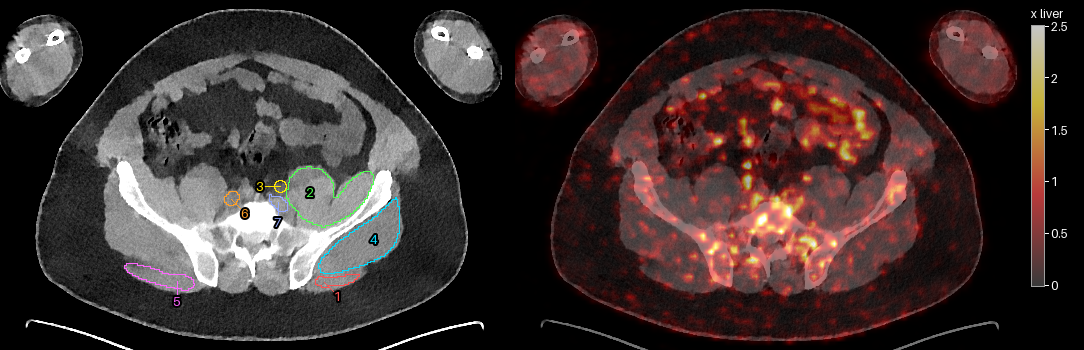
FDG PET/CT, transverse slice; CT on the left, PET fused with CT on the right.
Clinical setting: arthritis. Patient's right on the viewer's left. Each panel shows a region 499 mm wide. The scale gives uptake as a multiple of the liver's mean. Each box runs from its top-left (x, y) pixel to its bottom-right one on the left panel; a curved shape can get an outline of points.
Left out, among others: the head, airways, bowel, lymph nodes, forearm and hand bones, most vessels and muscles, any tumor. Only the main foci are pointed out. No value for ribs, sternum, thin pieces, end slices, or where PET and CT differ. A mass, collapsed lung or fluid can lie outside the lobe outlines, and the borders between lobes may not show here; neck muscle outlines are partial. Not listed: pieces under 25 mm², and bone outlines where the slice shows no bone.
Pelvic level.
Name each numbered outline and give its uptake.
1: left gluteus maximus
2: left iliopsoas, mean uptake 0.3 times the liver's
3: left iliac artery
4: left gluteus medius, mean uptake 0.3 times the liver's
5: right gluteus maximus, mean uptake 0.2 times the liver's
6: right iliac vein
7: left iliac vein
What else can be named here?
Right iliac artery: (238, 186) to (247, 191)
Left deep back muscles: (258, 259) to (285, 292); mean uptake 0.3 times the liver's
Right deep back muscles: (221, 259) to (247, 290); mean uptake 0.5 times the liver's
Right gluteus medius: (104, 196) to (190, 270); mean uptake 0.3 times the liver's
Right iliopsoas: (138, 166) to (225, 225); mean uptake 0.2 times the liver's
Left ilium: outline (381, 168) (387, 168) (390, 173) (389, 200) (360, 223) (336, 236) (317, 257) (311, 278) (303, 286) (292, 289) (288, 267) (295, 254) (316, 234) (337, 227) (350, 218) (361, 207); mean uptake 0.8 times the liver's
Right ilium: outline (123, 159) (131, 164) (132, 174) (146, 203) (159, 216) (191, 231) (196, 241) (211, 248) (218, 264) (215, 286) (198, 279) (190, 256) (177, 236) (127, 203) (120, 190) (120, 173) (116, 169); mean uptake 0.7 times the liver's
Sacrum: (192, 202) to (315, 255) and outline (236, 248) (246, 251) (250, 257) (257, 256) (261, 250) (268, 250) (271, 258) (255, 262) (253, 277) (247, 262) (236, 260); mean uptake 1.0 times the liver's
Further areas of uptake in the abdomen or pelvis: (230, 176) to (235, 187); peak above 2.5 times the liver's mean, the top of the scale.